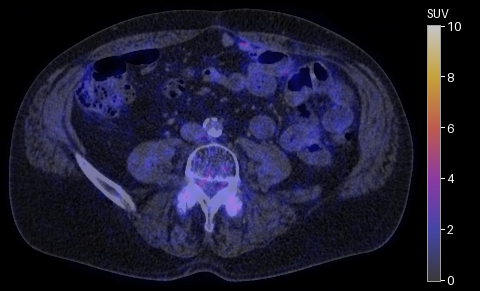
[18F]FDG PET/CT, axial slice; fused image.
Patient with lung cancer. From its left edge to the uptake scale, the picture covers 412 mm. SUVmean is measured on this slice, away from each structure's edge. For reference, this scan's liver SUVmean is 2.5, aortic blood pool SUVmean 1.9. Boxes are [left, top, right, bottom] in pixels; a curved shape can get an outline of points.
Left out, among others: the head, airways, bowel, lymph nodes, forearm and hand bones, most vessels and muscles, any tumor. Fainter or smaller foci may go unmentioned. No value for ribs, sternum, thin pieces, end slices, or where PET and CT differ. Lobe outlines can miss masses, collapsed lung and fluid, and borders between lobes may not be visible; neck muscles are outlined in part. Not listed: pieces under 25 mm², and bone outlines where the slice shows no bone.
Level of the iliac crests.
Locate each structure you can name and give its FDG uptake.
Structures:
Aorta: [205, 118, 219, 134]
Inferior vena cava: [180, 123, 202, 140]; SUVmean about 1.4, below the liver
Left deep back muscles: [217, 201, 290, 254]; SUVmean about 0.7
Right deep back muscles: [136, 200, 201, 254]; SUVmean about 0.7
Left psoas: [245, 143, 287, 185]; SUVmean about 1.1
Right psoas: [129, 140, 178, 182]; SUVmean about 1.1
Right ilium: outline 76,152 108,180 118,184 132,198 135,211 122,208 109,199 82,171; SUVmean about 1.0
Vertebrae (parts of two levels): [186, 144, 238, 231] and [177, 193, 185, 209] and [233, 198, 241, 211]; SUVmean about 1.6